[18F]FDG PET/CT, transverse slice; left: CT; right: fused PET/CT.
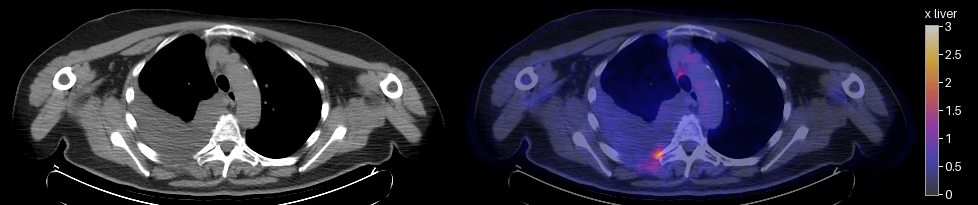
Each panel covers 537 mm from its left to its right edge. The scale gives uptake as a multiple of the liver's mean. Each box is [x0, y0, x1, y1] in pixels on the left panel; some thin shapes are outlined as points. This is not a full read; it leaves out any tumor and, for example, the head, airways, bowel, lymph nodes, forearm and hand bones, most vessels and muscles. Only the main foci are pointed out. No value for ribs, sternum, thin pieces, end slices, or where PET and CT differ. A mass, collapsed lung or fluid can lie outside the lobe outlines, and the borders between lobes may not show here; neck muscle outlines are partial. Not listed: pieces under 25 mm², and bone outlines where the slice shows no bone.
Chest.
On this slice:
Left lower lobe: outline 247,137 260,145 268,147 274,153 282,155 281,157 268,157 267,155 256,152 247,141
Left upper lobe: [233, 39, 321, 155]; mean uptake 0.2 times the liver's
Right upper lobe: [139, 37, 215, 100]; mean uptake 0.3 times the liver's
Aorta: [228, 63, 260, 127]; mean uptake 0.6 times the liver's
Left deep back muscles: [230, 160, 256, 176]; mean uptake 0.4 times the liver's
Right deep back muscles: [193, 161, 222, 178]; mean uptake 0.5 times the liver's
Left humerus: [380, 74, 401, 97]; mean uptake 0.3 times the liver's
Right humerus: [54, 67, 75, 89]; mean uptake 0.4 times the liver's
Left scapula: outline 340,126 345,128 342,136 332,140 305,168 300,169 318,153
Right scapula: outline 115,131 119,132 132,154 148,171 148,174 145,174 140,169 135,160 123,147 114,144 112,133
Sternum: [208, 24, 249, 36]
Vertebrae (parts of two levels): [213, 116, 240, 142] and [198, 146, 256, 164] and [222, 157, 232, 176]; mean uptake 0.6 times the liver's
Right ribs: [157, 36, 175, 50] and [133, 62, 143, 76] and [126, 88, 132, 102] and [126, 114, 135, 129] and [193, 139, 213, 158] and [138, 144, 157, 161]
Left ribs: [288, 51, 305, 66] and [315, 78, 323, 90] and [322, 103, 327, 120] and [306, 131, 319, 146] and outline 242,142 263,157 270,159 294,158 295,161 290,164 264,165 243,149
A focus of increased uptake lies in the chest, right of the midline, next to a right rib and the spine, at [190, 148, 199, 158]; peak uptake 2.1 times the liver's mean.